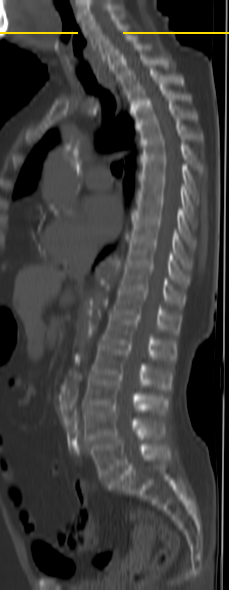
Sagittal CT along the spine; the yellow line, broken over the vertebra, marks the level of the next picture.
The line runs through the body of C4.
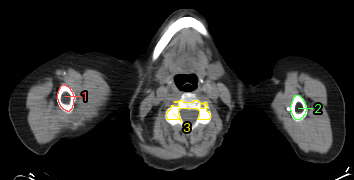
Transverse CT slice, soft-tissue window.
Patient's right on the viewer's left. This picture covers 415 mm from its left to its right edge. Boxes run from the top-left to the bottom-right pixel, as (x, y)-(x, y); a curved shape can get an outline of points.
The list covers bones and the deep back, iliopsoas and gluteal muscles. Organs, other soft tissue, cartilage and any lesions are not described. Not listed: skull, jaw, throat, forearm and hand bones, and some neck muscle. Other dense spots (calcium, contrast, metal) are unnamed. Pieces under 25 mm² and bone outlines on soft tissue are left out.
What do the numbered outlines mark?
1: right humerus
2: left humerus
3: C4 vertebra
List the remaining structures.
Part of C3: (182, 93)-(193, 98)